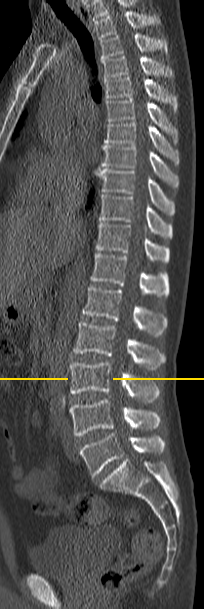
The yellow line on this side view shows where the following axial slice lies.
Level: L3.
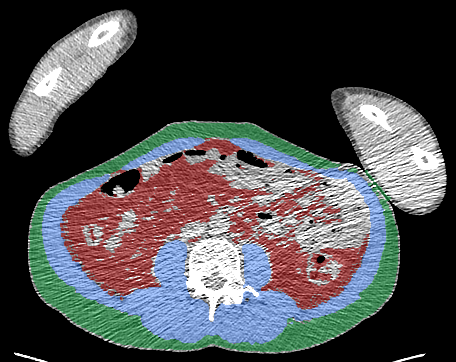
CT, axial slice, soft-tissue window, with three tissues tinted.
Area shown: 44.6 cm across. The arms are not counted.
Tissue areas on this L3 slice:
Red: visceral fat, 168 cm²
Green: subcutaneous fat, 128 cm²
Blue: skeletal muscle, 164 cm²